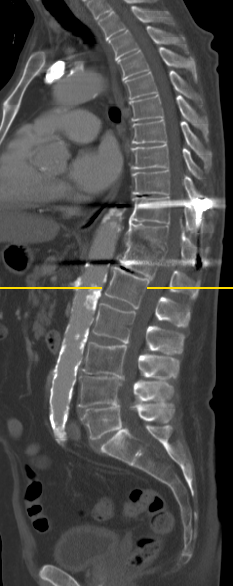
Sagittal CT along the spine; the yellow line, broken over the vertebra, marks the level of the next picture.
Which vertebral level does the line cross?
The slice is at L1.
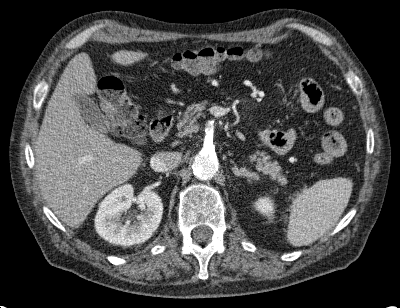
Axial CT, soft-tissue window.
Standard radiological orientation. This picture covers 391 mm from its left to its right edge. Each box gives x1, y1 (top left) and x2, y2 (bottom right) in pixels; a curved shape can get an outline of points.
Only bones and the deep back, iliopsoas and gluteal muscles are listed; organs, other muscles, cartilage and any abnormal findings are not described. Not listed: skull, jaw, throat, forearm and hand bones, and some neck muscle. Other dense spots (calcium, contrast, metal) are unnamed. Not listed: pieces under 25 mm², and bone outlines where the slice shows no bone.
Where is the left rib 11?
At x1=281 y1=251 x2=299 y2=260.
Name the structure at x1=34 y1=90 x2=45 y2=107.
Right rib 8.
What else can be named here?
Left rib 9: x1=368 y1=130 x2=373 y2=152
Right paraspinal muscles: x1=129 y1=250 x2=195 y2=278
Part of T12: x1=189 y1=242 x2=216 y2=278
L1: x1=178 y1=185 x2=225 y2=252
Right rib 11: x1=109 y1=258 x2=125 y2=263
Left rib 10: x1=332 y1=211 x2=354 y2=234
Left rib 12: x1=241 y1=242 x2=254 y2=250
Left paraspinal muscles: x1=212 y1=245 x2=278 y2=277
Left rib 8: x1=348 y1=76 x2=362 y2=93
Right rib 10: x1=44 y1=208 x2=65 y2=230
Right rib 9: x1=26 y1=145 x2=33 y2=167
Right rib 12: x1=152 y1=245 x2=163 y2=254